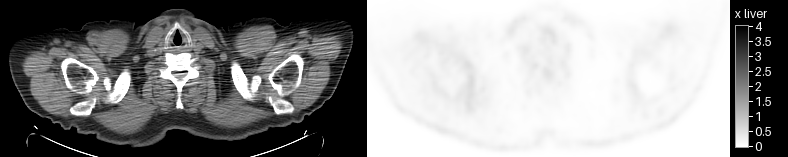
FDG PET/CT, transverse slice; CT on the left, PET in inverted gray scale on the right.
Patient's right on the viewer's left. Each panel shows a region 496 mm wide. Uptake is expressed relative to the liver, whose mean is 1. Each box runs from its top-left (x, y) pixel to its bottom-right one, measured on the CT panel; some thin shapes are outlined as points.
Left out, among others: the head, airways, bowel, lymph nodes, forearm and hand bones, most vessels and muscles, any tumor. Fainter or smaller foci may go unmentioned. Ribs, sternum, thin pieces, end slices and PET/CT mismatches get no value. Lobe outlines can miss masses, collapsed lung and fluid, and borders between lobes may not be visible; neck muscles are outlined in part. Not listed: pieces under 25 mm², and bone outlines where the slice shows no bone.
The slice passes through the middle of the neck.
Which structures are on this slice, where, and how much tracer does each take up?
Left deep back muscles (part) (185, 85) to (203, 106): mean uptake 0.1 times the liver's. Right deep back muscles (part), (154, 84) to (171, 104), mean uptake 0.2 times the liver's. Left clavicle: outline (234, 65) (239, 67) (250, 88) (267, 93) (268, 99) (264, 95) (253, 100) (244, 97) (234, 81). The right clavicle is at (102, 74) to (128, 103), mean uptake 0.2 times the liver's. The left humerus is at (269, 55) to (302, 96), mean uptake 0.1 times the liver's. Right humerus, (62, 58) to (97, 94), mean uptake 0.2 times the liver's. The left scapula is at (269, 93) to (292, 112) and (250, 77) to (259, 90), mean uptake 0.1 times the liver's. Right scapula, (71, 95) to (96, 114) and (104, 79) to (112, 92), mean uptake 0.2 times the liver's. Cervical vertebrae (parts of three levels) at (166, 54) to (184, 59) and outline (186, 54) (189, 55) (190, 60) (195, 59) (189, 66) (198, 67) (197, 75) (186, 80) (179, 95) (177, 86) (169, 78) (162, 77) (160, 70) (168, 68) (167, 57) (179, 60) and (177, 98) to (182, 108).